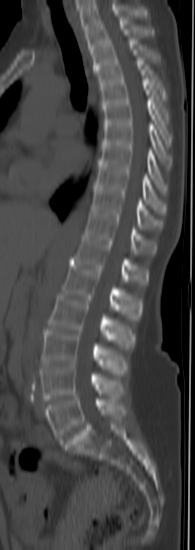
Sagittal CT following the curve of the spine, bone window.
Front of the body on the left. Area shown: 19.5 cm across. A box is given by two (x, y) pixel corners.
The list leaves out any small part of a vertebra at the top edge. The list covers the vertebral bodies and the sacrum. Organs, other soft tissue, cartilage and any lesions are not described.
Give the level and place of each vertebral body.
Vertebral bodies, top to bottom:
C7: (76, 0)-(93, 9) (cut by the top edge)
T1: (80, 10)-(100, 26)
T2: (86, 29)-(108, 45)
T3: (93, 45)-(115, 64)
T4: (97, 65)-(122, 84)
T5: (101, 85)-(127, 104)
T6: (105, 105)-(132, 124)
T7: (105, 125)-(132, 144)
T8: (101, 145)-(132, 169)
T9: (96, 170)-(128, 189)
T10: (92, 190)-(122, 214)
T11: (85, 215)-(118, 239)
T12: (77, 245)-(109, 266)
L1: (64, 270)-(99, 295)
L2: (51, 299)-(86, 329)
L3: (43, 335)-(78, 359)
L4: (41, 365)-(75, 394)
L5: (46, 400)-(83, 429)
Sacrum and coccyx: (61, 420)-(163, 539)